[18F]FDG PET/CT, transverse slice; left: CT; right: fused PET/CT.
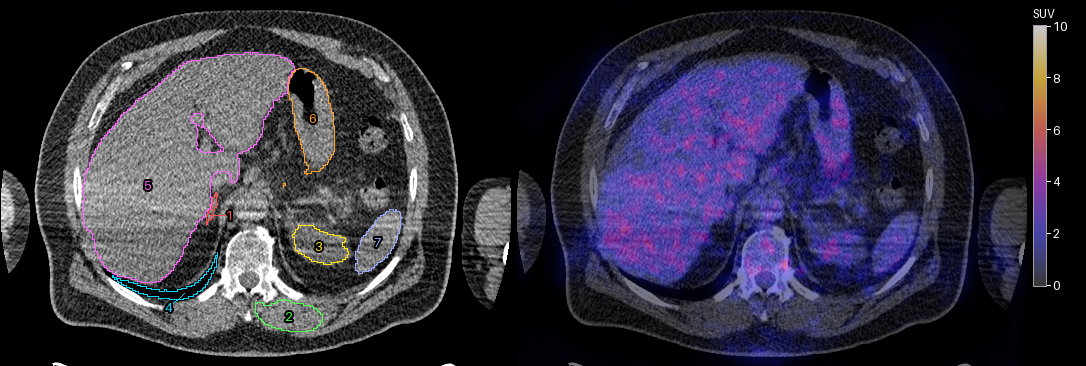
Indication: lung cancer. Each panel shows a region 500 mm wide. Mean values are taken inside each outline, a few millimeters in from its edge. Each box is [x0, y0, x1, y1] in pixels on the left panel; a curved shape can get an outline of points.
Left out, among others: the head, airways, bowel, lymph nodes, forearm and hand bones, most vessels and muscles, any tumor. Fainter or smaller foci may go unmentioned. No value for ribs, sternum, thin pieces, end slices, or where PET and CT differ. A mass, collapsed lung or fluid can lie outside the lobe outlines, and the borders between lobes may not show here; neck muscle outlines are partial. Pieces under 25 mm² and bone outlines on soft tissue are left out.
Level of the lung bases and upper abdomen.
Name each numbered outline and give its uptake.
1: right adrenal gland
2: left deep back muscles, SUVmean about 0.5
3: left kidney
4: right lower lobe
5: liver, SUVmean about 2.4
6: stomach, SUVmean about 2.0; within 1 cm of its outline or inside it: peak SUV 4.8 in this picture
7: spleen, SUVmean about 2.0
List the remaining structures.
Left adrenal gland: [286, 203, 296, 224]
Aorta: [235, 189, 267, 210]; SUVmean about 2.0
Inferior vena cava: [211, 172, 230, 188]
Portal and splenic vein: [320, 188, 337, 201] and [200, 137, 211, 151] and [192, 114, 202, 125]
Right deep back muscles: [175, 299, 243, 331]; SUVmean about 0.4
Vertebrae (parts of two levels): [224, 229, 276, 301] and [244, 311, 250, 321]; SUVmean about 2.4
Right ribs: [89, 103, 103, 127] and [74, 171, 80, 207] and [198, 274, 224, 300] and [109, 278, 162, 308]
Left ribs: [401, 115, 411, 141] and [411, 169, 416, 201] and [358, 257, 397, 294] and [271, 270, 302, 298]